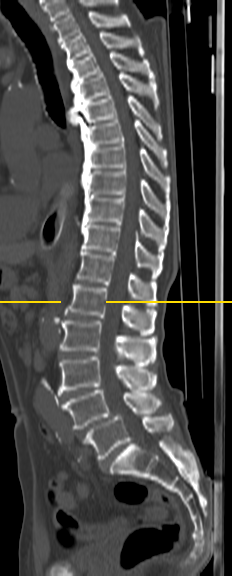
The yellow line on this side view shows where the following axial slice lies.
The line crosses the L1 vertebral body.
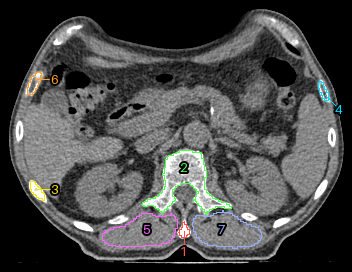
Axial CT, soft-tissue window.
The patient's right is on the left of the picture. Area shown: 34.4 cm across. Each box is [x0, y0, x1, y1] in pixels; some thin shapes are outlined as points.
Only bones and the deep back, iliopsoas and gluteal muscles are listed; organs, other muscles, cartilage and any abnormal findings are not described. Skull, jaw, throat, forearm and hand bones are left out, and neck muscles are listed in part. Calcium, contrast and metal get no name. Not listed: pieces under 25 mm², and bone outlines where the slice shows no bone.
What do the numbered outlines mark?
1: T12 vertebra
2: L1 vertebra
3: right rib
4: left rib
5: right deep back muscles
6: right rib
7: left deep back muscles
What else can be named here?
Left psoas: [213, 176, 217, 189]
Right psoas: [153, 181, 157, 188]
Right ribs: [16, 121, 21, 138] and [108, 216, 126, 223] and [75, 221, 90, 229]
Left ribs: [329, 129, 334, 145] and [315, 181, 326, 197] and [242, 213, 255, 220] and [273, 218, 289, 226]